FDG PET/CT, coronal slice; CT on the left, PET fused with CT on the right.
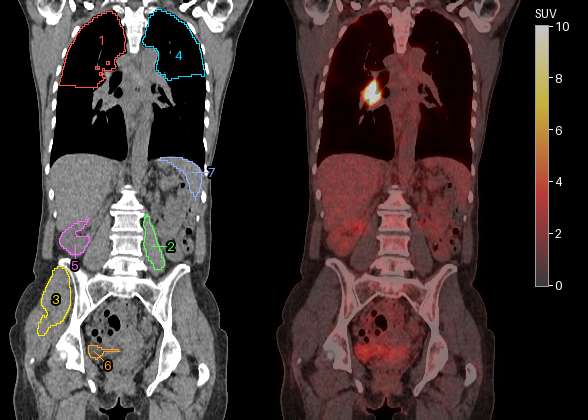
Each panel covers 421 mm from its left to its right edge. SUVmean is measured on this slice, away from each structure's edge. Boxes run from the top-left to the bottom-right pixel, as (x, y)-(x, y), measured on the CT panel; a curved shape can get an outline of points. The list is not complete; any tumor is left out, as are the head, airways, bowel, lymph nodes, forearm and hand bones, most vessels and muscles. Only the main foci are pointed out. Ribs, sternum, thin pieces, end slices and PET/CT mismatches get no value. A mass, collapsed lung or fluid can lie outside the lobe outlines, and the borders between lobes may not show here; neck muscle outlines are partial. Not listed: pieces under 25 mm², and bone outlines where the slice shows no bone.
The plane lies in the middle of the trunk.
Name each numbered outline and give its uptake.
1: right upper lobe, SUVmean 0.7
2: left psoas, SUVmean 0.8
3: right gluteus medius, SUVmean 0.6
4: left upper lobe, SUVmean 0.4
5: right kidney, SUVmean 2.1
6: urinary bladder, peak SUV 4.2 in this picture
7: spleen, SUVmean 1.8
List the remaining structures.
Left adrenal gland: (148, 169)-(152, 175)
Right adrenal gland: (107, 178)-(115, 192)
Left kidney: (158, 195)-(178, 237); SUVmean 1.8
Liver: (51, 154)-(112, 230); SUVmean 1.8
Left lower lobe: (148, 75)-(205, 168); SUVmean 0.5
Right lower lobe: (50, 86)-(126, 164) and (115, 90)-(120, 96); SUVmean 0.4
Pancreas: (162, 180)-(177, 185)
Stomach: (158, 161)-(166, 168)
Left atrium: (120, 96)-(137, 111)
Aorta: (131, 49)-(156, 185); SUVmean 1.4
Inferior vena cava: (112, 172)-(114, 177)
Pulmonary artery: outline (151, 71) (158, 73) (159, 76) (166, 81) (169, 88) (169, 95) (159, 81) (151, 78)
Left gluteus maximus: (198, 315)-(213, 363) and (186, 396)-(203, 419); SUVmean 0.6
Right gluteus maximus: (24, 307)-(46, 359) and (33, 381)-(53, 419) and (28, 367)-(32, 376); SUVmean 0.5
Left gluteus medius: (173, 276)-(200, 353); SUVmean 0.6
Right psoas: (83, 216)-(110, 267); SUVmean 0.9
Left ilium, acetabulum and ischium: outline (178, 264) (189, 266) (189, 271) (178, 277) (170, 294) (170, 333) (180, 347) (180, 359) (168, 376) (157, 382) (152, 393) (146, 395) (146, 386) (154, 381) (157, 376) (160, 347) (165, 335) (162, 324) (154, 316) (154, 311) (162, 295) (162, 285) (160, 283) (172, 273); SUVmean 1.1
Right ilium and acetabulum: (57, 259)-(91, 372); SUVmean 1.0
Right inferior pubic (ischiopubic) ramus and ischium: (88, 379)-(94, 391)
Sacrum: (85, 274)-(161, 312); SUVmean 1.3
Left clavicle: (180, 0)-(194, 10)
Right clavicle: (84, 2)-(92, 8)
Left femur: (198, 364)-(208, 385); SUVmean 0.5
Right femur: (58, 351)-(66, 359)
Left humerus: (207, 0)-(231, 21); SUVmean 0.4
Right humerus: (37, 0)-(64, 16); SUVmean 0.5
Left scapula: (192, 6)-(222, 33); SUVmean 1.0
Right scapula: (46, 15)-(60, 25) and (69, 0)-(75, 10); SUVmean 0.9
Vertebrae (parts of 8 levels): (113, 0)-(126, 1) and (143, 0)-(156, 3) and (123, 7)-(144, 21) and (126, 22)-(142, 36) and (128, 36)-(140, 50) and (112, 191)-(142, 207) and (110, 212)-(143, 230) and (109, 234)-(142, 254) and (104, 257)-(145, 275); SUVmean 1.8
Right ribs: (113, 6)-(122, 12) and (71, 26)-(78, 36) and (62, 49)-(65, 57) and (57, 66)-(60, 74) and (52, 82)-(56, 93) and (52, 99)-(56, 110) and (52, 118)-(55, 126) and (49, 139)-(51, 151) and (45, 163)-(48, 173) and (49, 189)-(53, 198) and (54, 212)-(56, 216)
Left ribs: (145, 7)-(153, 12) and (187, 22)-(194, 33) and (201, 45)-(204, 53) and (204, 64)-(206, 72) and (206, 82)-(208, 91) and (205, 101)-(208, 110) and (205, 118)-(208, 126) and (203, 139)-(206, 149) and (204, 163)-(206, 173) and (201, 191)-(205, 201)
Focal uptake in the chest, right of the midline, next to the right lower lobe and the right upper lobe, at (94, 79)-(116, 106): peak above SUV 10, the top of the scale.